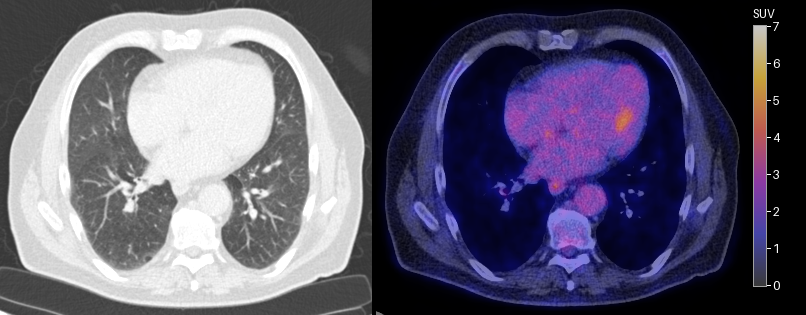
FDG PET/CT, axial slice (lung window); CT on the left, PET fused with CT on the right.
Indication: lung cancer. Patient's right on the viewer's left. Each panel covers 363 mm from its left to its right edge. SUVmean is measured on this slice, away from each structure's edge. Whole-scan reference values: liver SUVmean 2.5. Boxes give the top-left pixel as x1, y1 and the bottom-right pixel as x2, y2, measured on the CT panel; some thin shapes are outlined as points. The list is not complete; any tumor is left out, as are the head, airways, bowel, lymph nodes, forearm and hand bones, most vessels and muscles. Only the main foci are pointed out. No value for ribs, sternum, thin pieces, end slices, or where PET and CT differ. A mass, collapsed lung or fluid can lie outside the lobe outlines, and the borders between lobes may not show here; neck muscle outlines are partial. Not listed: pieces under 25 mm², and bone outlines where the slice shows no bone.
The slice passes through the chest.
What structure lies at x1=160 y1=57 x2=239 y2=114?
Right ventricle, SUVmean 2.1, below the liver.
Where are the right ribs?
Outline 87,58 84,64 87,71 76,86 62,133 60,120 68,87 and x1=60 y1=166 x2=69 y2=194 and x1=71 y1=215 x2=81 y2=239 and x1=94 y1=260 x2=127 y2=280.
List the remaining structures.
Right atrium: x1=127 y1=89 x2=183 y2=145; SUVmean 2.3, similar to the liver
Right middle lobe: x1=68 y1=47 x2=161 y2=168; SUVmean 0.5, well below the liver
Left scapula: x1=322 y1=198 x2=335 y2=212
Myocardium: outline 251,64 263,67 272,78 272,114 258,145 249,153 234,154 231,147 250,134 260,113 264,86 259,78 245,74 233,84 218,108 193,111 227,75 240,66; SUVmean 2.1, below the liver
Vertebrae (parts of two levels): x1=171 y1=211 x2=215 y2=248 and x1=173 y1=257 x2=212 y2=271 and x1=191 y1=281 x2=196 y2=290; SUVmean 1.9
Sternum: x1=165 y1=33 x2=196 y2=49
Left atrium: x1=156 y1=131 x2=229 y2=179; SUVmean 2.3, similar to the liver
Left lower lobe: x1=220 y1=134 x2=309 y2=268; SUVmean 0.7, well below the liver
Right deep back muscles: x1=145 y1=268 x2=187 y2=290; SUVmean 0.8
Left upper lobe: outline 239,41 264,44 292,67 303,95 306,133 284,134 264,150 257,151 270,134 276,92 273,75 265,61 252,51 231,46; SUVmean 0.5, well below the liver
Right lower lobe: x1=68 y1=149 x2=176 y2=271; SUVmean 0.7, well below the liver
Right scapula: x1=38 y1=202 x2=60 y2=228; SUVmean 1.3
Aorta: x1=199 y1=184 x2=230 y2=216; SUVmean 2.5, similar to the liver
Left deep back muscles: x1=199 y1=268 x2=241 y2=290; SUVmean 0.8
Left ventricle: x1=190 y1=75 x2=263 y2=148; SUVmean 2.6, similar to the liver
Left ribs: outline 287,47 300,66 309,87 310,110 302,91 301,81 290,61 281,54 287,53 and x1=310 y1=146 x2=316 y2=174 and x1=304 y1=195 x2=313 y2=220 and x1=213 y1=241 x2=217 y2=250 and x1=264 y1=249 x2=293 y2=276